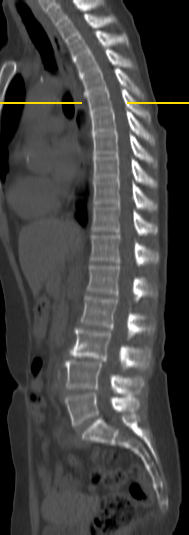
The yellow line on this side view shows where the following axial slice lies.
Level: T6.
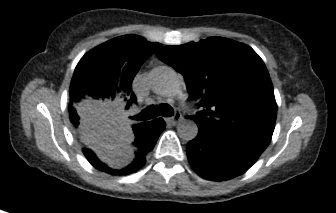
Transverse CT slice, soft-tissue window.
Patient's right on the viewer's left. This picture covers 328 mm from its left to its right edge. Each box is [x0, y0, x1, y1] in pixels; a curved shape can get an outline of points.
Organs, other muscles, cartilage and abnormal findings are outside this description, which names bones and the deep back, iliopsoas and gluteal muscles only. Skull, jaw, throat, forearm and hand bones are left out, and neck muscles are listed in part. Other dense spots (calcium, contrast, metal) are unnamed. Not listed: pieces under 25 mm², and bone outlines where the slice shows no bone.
[{"structure": "T6 vertebra", "location": "[156, 131, 182, 159] and [154, 165, 183, 180]"}, {"structure": "left 3rd rib", "location": "[253, 47, 265, 62]"}, {"structure": "left 4th rib", "location": "[274, 90, 280, 106]"}, {"structure": "left 5th rib", "location": "[272, 127, 278, 142]"}, {"structure": "left 6th rib", "location": "[241, 162, 260, 180]"}, {"structure": "right 3rd rib", "location": "[71, 52, 82, 70]"}, {"structure": "right 4th rib", "location": "[61, 92, 65, 111]"}, {"structure": "right 5th rib", "location": "[65, 129, 71, 145]"}, {"structure": "right 6th rib", "location": "[78, 157, 92, 172]"}, {"structure": "right 7th rib", "location": "[118, 165, 151, 182]"}, {"structure": "sternum", "location": "[162, 31, 184, 43]"}, {"structure": "left scapula", "location": "[267, 117, 301, 164]"}, {"structure": "right scapula", "location": "[37, 104, 68, 158]"}, {"structure": "left deep back muscles", "location": "[171, 175, 196, 191]"}, {"structure": "right deep back muscles", "location": "[140, 172, 163, 189]"}]